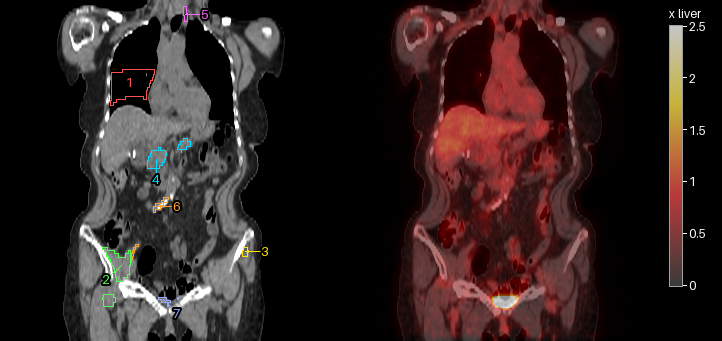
[18F]FDG PET/CT, coronal slice; left: CT; right: fused PET/CT.
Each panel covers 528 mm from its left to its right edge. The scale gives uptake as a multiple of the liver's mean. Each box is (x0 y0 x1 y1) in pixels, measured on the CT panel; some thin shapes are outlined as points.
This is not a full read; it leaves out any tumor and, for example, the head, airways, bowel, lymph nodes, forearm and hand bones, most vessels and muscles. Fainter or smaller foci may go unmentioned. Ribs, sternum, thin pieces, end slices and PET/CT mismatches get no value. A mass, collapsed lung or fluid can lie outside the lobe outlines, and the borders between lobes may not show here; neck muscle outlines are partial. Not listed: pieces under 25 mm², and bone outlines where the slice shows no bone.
The plane lies in the middle of the trunk.
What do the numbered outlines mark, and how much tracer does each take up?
1: right middle lobe, mean uptake 0.2 times the liver's
2: right iliopsoas, mean uptake 0.4 times the liver's
3: left gluteus minimus
4: pancreas, mean uptake 0.7 times the liver's
5: left thyroid lobe
6: right iliac or femoral artery
7: urinary bladder
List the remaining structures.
Liver: (101 106 193 171); mean uptake on this slice 1.0 times the whole liver's mean
Left lower lobe: (210 113 233 124)
Right lower lobe: (110 97 149 112)
Left upper lobe: (186 22 232 115); mean uptake 0.2 times the liver's
Right upper lobe: (111 19 159 71); mean uptake 0.2 times the liver's
Stomach: (190 119 214 140); mean uptake 0.8 times the liver's
Right thyroid lobe: (168 6 173 18)
Myocardium: outline 186,84 197,84 198,88 203,88 209,94 211,105 207,118 202,118 201,121 194,121 193,118 184,118 183,115 177,112 174,102 175,97 181,108 185,109 189,116 195,116 197,119 198,116 202,116 205,112 207,105 205,94 201,93 200,90 187,90
Right atrium: (147 78 173 115); mean uptake 0.7 times the liver's
Left ventricle: (175 88 206 118); mean uptake 0.7 times the liver's
Aorta: (161 41 184 90) and (166 175 176 196); mean uptake 0.7 times the liver's
Left external iliac or femoral artery: (204 266 207 271)
Left external iliac or femoral vein: (202 272 208 284)
Right external iliac or femoral vein: (131 260 135 274)
Portal and splenic vein: (139 138 143 143)
Pulmonary artery: (176 63 190 77); mean uptake 0.7 times the liver's
Right gluteus medius: (79 247 89 281); mean uptake 0.3 times the liver's
Right gluteus minimus: (88 241 100 277); mean uptake 0.3 times the liver's
Left iliopsoas: (208 241 238 299); mean uptake 0.3 times the liver's
Left pubic bone: outline 194,288 203,288 204,291 205,288 209,288 209,293 197,296 196,299 188,299 177,310 175,315 171,315 169,307 174,307 175,303 179,303
Left ilium: outline 249,228 250,231 253,232 252,237 250,240 247,240 242,247 238,259 235,259 235,253 243,240 245,232 248,232
Right acetabulum and pubic bone: outline 120,282 132,282 133,285 140,285 144,291 152,294 161,307 164,307 164,315 160,315 145,296 125,296 121,290
Right ilium: outline 81,225 88,225 92,237 105,253 110,263 112,277 107,277 105,266 100,259 100,253 92,241 81,237; mean uptake 0.4 times the liver's
Left clavicle: (222 19 229 24)
Right clavicle: (109 13 121 21)
Left humerus: (263 28 270 37)
Right humerus: (70 16 93 49); mean uptake 0.3 times the liver's
Right scapula: (77 9 86 18) and (103 22 107 30)
Right ribs: (141 19 147 24) and (125 31 131 37) and (114 44 116 49) and (108 59 111 65) and (107 78 110 87) and (106 94 109 102) and (106 113 108 121) and (100 131 103 137) and (96 147 98 155)
Left ribs: (204 25 210 33) and (219 41 223 46) and (229 56 231 62) and (231 72 234 80) and (232 91 235 99) and (234 109 237 115) and (235 122 237 127) and (238 138 240 146) and (240 156 242 165)
Increased uptake in or close to the urinary bladder lies at (159 297 182 306); peak over 2.5 x liver, where the scale ends.